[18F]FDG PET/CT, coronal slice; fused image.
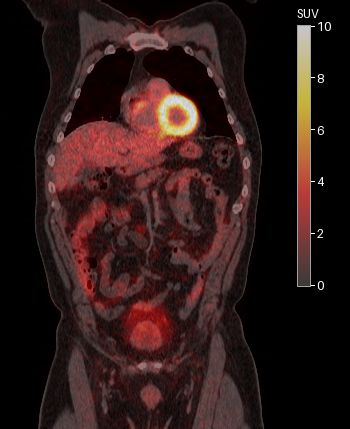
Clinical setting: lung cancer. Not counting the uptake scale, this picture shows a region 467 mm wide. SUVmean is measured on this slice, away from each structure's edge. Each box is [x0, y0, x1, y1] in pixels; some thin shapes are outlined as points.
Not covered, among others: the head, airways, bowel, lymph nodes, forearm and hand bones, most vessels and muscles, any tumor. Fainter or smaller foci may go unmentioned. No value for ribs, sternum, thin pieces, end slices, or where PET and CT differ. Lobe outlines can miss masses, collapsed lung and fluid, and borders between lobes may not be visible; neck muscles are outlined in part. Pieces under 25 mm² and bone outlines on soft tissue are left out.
The plane lies in the front part of the trunk.
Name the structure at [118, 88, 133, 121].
Right atrium, SUVmean about 1.2.
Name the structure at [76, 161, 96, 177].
Gallbladder, SUVmean about 1.5.
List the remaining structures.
Sternum: [130, 32, 165, 50]
Liver: [53, 122, 174, 190] and [63, 214, 65, 224]; SUVmean about 2.6
Right ventricle: [132, 82, 170, 136]; SUVmean about 2.9
Urinary bladder: [132, 322, 160, 347]; peak SUV 4.6 in this picture
Right ribs: [104, 45, 114, 53] and [88, 64, 92, 72] and [74, 88, 80, 98] and [64, 112, 70, 121] and [57, 133, 62, 141] and [48, 155, 54, 164] and [48, 182, 54, 190]
Portal and splenic vein: [121, 150, 126, 153]
Right middle lobe: [65, 90, 122, 134]; SUVmean about 0.5
Pancreas: [135, 167, 166, 188]
Right pubic bone near the pubic tubercle: [139, 363, 143, 368]
Myocardium: [158, 96, 200, 136]; SUVmean about 9.1
Left ribs: [184, 47, 192, 55] and [207, 69, 211, 76] and [218, 90, 223, 96] and [227, 114, 232, 123] and [236, 133, 242, 143] and [243, 157, 248, 168] and [243, 185, 246, 196] and [233, 204, 242, 213]
Left lower lobe: [216, 131, 234, 138]
Right upper lobe: [76, 49, 133, 102]; SUVmean about 0.3
Left upper lobe: outline 174,47 179,47 185,54 195,58 205,67 207,76 213,82 223,103 226,121 231,129 229,132 216,132 211,136 207,136 206,118 199,110 196,101 191,96 177,91 169,81 162,76 155,76 144,66 144,58 151,52 166,52; SUVmean about 0.4
Left ventricle: [168, 101, 193, 130]; SUVmean about 5.4
Stomach: [123, 154, 164, 173] and [179, 141, 202, 158]; SUVmean about 2.1
Left pubic bone near the pubic tubercle: [157, 363, 159, 366]
Pulmonary artery: [149, 79, 166, 85]
Increased uptake in or close to the urinary bladder lies at [140, 326, 145, 331]; peak SUV 4.6 in this picture.